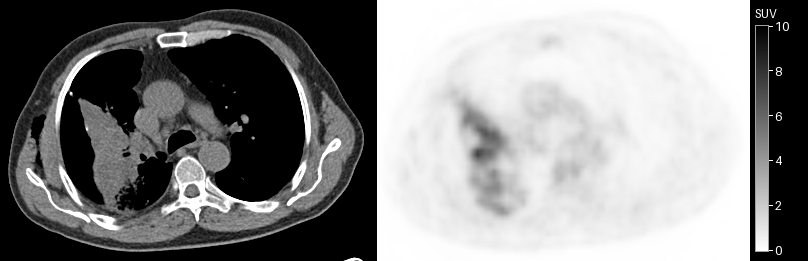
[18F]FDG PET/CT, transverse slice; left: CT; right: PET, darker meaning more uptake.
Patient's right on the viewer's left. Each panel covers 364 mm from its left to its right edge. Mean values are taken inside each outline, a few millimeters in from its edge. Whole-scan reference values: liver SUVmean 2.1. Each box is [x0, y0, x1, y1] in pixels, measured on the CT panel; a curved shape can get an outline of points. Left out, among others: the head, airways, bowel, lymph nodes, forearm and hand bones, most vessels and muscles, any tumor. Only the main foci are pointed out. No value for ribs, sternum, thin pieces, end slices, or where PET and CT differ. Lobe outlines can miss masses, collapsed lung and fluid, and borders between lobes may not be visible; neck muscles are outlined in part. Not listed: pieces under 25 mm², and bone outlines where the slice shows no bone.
The slice passes through the chest.
The left lower lobe is at [216, 153, 294, 200], SUVmean 0.6, well below the liver. Left upper lobe, [168, 36, 303, 169], SUVmean 0.4, well below the liver. The right upper lobe is at [70, 50, 141, 127] and [61, 94, 96, 201] and [139, 153, 170, 203], SUVmean 0.6, well below the liver. The aorta is at [144, 82, 184, 117] and [198, 141, 230, 172], SUVmean 1.6, below the liver. Pulmonary artery at [191, 105, 217, 129]. The left deep back muscles are at [202, 208, 232, 226], SUVmean 0.9. The right deep back muscles are at [153, 210, 192, 230], SUVmean 0.8. Left scapula: outline 334,139 339,139 340,144 323,158 320,180 309,192 288,204 292,197 307,191 315,183 318,178 320,159. The right scapula is at outline 27,169 41,180 57,206 62,209 81,212 88,220 54,206 46,191 29,179 26,174. Sternum at [157, 32, 189, 46]. Vertebrae (parts of two levels), outline 187,156 201,165 203,189 223,201 229,207 226,212 210,204 201,204 176,207 162,214 162,207 174,202 181,194 175,168 and [191, 208, 200, 220], SUVmean 2.1. The right ribs are at outline 93,53 95,53 94,57 91,57 70,81 61,105 60,121 56,127 56,110 65,81 73,68 and [61, 168, 81, 204] and [93, 215, 120, 229]. The left ribs are at outline 293,73 300,84 306,101 307,117 309,118 309,141 307,144 304,113 302,112 301,98 299,97 and [292, 162, 304, 190] and outline 208,180 216,189 233,199 245,202 277,202 277,204 271,210 247,209 242,207 240,201 229,204 208,189.
Increased uptake in the chest, right of the midline, next to the right upper lobe covers [83, 100, 132, 215] (peak SUV 7.4 in this picture).